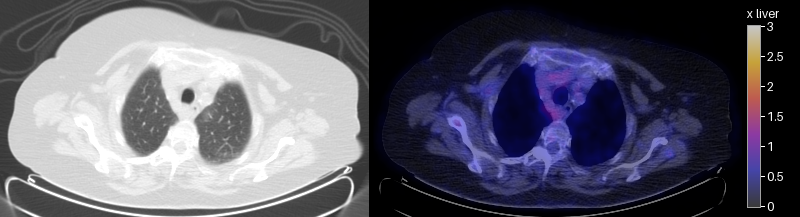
18F-FDG PET/CT, axial slice (lung window); CT on the left, PET fused with CT on the right.
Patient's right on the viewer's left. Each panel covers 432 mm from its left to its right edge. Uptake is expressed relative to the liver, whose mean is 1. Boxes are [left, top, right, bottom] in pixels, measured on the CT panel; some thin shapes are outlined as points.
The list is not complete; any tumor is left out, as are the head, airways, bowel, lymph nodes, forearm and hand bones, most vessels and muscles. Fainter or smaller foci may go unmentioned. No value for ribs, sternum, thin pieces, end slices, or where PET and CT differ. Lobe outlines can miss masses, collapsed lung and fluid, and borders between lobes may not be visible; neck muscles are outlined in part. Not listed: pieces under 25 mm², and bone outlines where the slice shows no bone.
Chest.
[{"structure": "left upper lobe", "location": "[195, 81, 251, 165]", "uptake": "mean uptake 0.3 times the liver's"}, {"structure": "right upper lobe", "location": "[120, 65, 177, 156]", "uptake": "mean uptake 0.3 times the liver's"}, {"structure": "left deep back muscles", "location": "[177, 160, 198, 179]", "uptake": "mean uptake 0.3 times the liver's"}, {"structure": "right deep back muscles", "location": "[147, 161, 170, 180]", "uptake": "mean uptake 0.4 times the liver's"}, {"structure": "left clavicle", "location": "[209, 69, 219, 77]"}, {"structure": "left scapula", "location": "outline 283,137 290,137 294,142 284,145 277,156 267,164 264,179 255,180 257,170 252,167 236,171 248,164 267,159"}, {"structure": "right scapula", "location": "outline 82,114 91,121 98,142 119,155 128,165 126,176 123,166 112,157 106,162 108,171 96,167 100,154 90,143 87,132 75,122 75,118", "uptake": "mean uptake 0.7 times the liver's"}, {"structure": "sternum", "location": "[167, 48, 220, 68]"}, {"structure": "vertebrae (parts of three levels)", "location": "[176, 121, 195, 137] and outline 174,133 191,139 194,154 177,164 171,175 172,162 169,158 171,151 179,156 187,148 182,139 171,144 and [152, 150, 170, 165]"}, {"structure": "right ribs", "location": "[116, 96, 122, 112] and [116, 132, 123, 145] and [130, 149, 161, 163]"}, {"structure": "left ribs", "location": "[226, 67, 242, 83] and [250, 116, 258, 140] and [237, 153, 247, 163]"}]